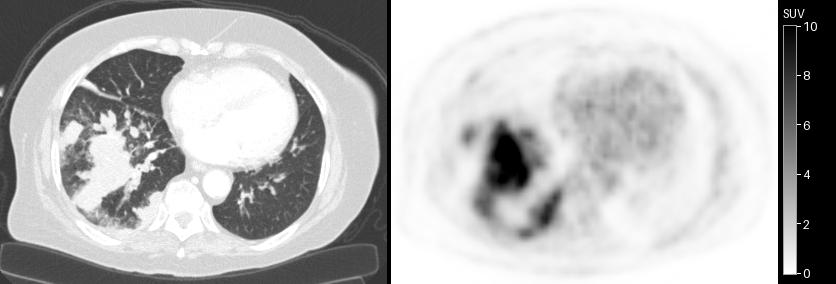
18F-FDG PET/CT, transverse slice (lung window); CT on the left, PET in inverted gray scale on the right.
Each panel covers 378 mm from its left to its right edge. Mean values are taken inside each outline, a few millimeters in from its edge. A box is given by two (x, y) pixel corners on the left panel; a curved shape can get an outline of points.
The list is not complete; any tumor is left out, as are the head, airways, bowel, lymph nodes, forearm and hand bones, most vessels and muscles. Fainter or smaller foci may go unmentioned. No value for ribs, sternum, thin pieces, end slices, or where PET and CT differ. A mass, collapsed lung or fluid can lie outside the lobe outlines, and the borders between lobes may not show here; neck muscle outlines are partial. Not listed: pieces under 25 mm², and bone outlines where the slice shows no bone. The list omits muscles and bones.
The slice passes through the chest.
[{"structure": "lower lobe of the left lung", "location": "(213, 104)-(324, 239)", "uptake": "mean SUV 0.6"}, {"structure": "lower lobe of the right lung", "location": "outline (77, 86) (123, 101) (141, 114) (162, 115) (175, 145) (184, 155) (183, 171) (167, 181) (149, 219) (147, 212) (154, 196) (138, 210) (138, 224) (125, 233) (104, 231) (103, 225) (89, 221) (77, 207) (102, 223) (104, 217) (108, 217) (103, 210) (106, 198) (130, 194) (140, 184) (143, 173) (154, 167) (150, 162) (166, 149) (150, 152) (143, 162) (145, 147) (153, 147) (155, 141) (145, 141) (143, 132) (148, 139) (151, 132) (140, 129) (146, 125) (141, 122) (137, 128) (131, 125) (127, 129) (126, 126) (121, 128) (110, 109) (107, 116) (101, 112) (100, 123) (91, 125) (99, 131) (98, 134) (87, 139) (90, 141) (87, 156) (92, 157) (87, 160) (93, 165) (89, 170) (75, 173) (88, 180) (71, 198) (62, 183) (61, 159) (65, 159) (65, 147) (82, 139) (84, 127) (73, 119) (60, 131) (60, 118)", "uptake": "mean SUV 1.1"}, {"structure": "middle lobe of the right lung", "location": "(85, 49)-(183, 114)", "uptake": "mean SUV 0.5"}, {"structure": "upper lobe of the left lung", "location": "(288, 75)-(315, 113)"}, {"structure": "heart muscle", "location": "outline (276, 84) (287, 89) (297, 101) (297, 123) (287, 142) (275, 153) (248, 162) (242, 155) (266, 146) (281, 133) (288, 119) (287, 100) (281, 94) (273, 93) (244, 110) (217, 114) (217, 109) (245, 92)", "uptake": "mean SUV 2.3"}, {"structure": "left atrium", "location": "(184, 123)-(241, 160)", "uptake": "mean SUV 2.9"}, {"structure": "right atrium", "location": "(167, 77)-(213, 131)", "uptake": "mean SUV 2.6"}, {"structure": "left ventricle", "location": "(219, 94)-(287, 154)", "uptake": "mean SUV 2.8"}, {"structure": "right ventricle", "location": "(193, 64)-(277, 108)", "uptake": "mean SUV 2.5"}, {"structure": "aorta", "location": "(202, 171)-(229, 196)", "uptake": "mean SUV 2.7"}]
Increased uptake in the right lung field, in or next to the lower lobe of the right lung covers (83, 119)-(153, 220) (peak above the display maximum of SUV 10). There is a focus of increased uptake in the chest, right of the midline, next to the lower lobe of the right lung and the spine (SUV up to 8.8 here), at (126, 187)-(171, 238). A focus of increased uptake lies in the right lung field, in or next to the lower lobe of the right lung, at (72, 128)-(84, 143); SUV up to 5.6 here.